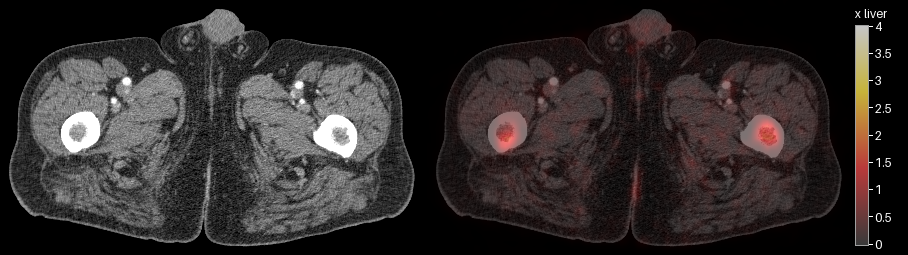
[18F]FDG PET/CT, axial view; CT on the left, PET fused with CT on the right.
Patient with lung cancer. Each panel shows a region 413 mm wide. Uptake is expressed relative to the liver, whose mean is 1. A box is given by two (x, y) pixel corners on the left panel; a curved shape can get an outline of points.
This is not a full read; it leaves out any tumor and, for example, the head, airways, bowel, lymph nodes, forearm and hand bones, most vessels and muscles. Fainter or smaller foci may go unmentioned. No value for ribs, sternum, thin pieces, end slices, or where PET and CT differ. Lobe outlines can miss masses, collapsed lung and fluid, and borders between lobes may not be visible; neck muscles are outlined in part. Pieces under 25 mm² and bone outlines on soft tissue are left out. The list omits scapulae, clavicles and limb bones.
Level of the upper thighs, below the pelvic bones.
[{"structure": "left gluteus maximus", "location": "(248, 170)-(368, 229)", "uptake": "mean uptake 0.1 times the liver's"}, {"structure": "right gluteus maximus", "location": "(49, 170)-(158, 224)", "uptake": "mean uptake 0.1 times the liver's"}]